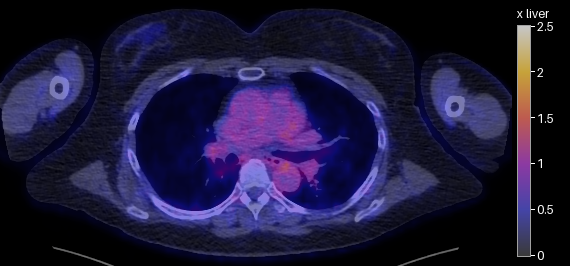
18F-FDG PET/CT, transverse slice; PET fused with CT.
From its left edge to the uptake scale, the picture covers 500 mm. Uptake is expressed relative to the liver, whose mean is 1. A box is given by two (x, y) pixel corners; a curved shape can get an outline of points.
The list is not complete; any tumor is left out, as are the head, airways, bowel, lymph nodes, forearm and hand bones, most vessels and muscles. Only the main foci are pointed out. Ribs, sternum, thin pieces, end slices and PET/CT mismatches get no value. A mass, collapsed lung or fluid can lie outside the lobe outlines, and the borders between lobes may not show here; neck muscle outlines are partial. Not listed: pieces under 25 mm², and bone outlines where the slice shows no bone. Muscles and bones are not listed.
Chest.
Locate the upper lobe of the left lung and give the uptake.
At (292, 73)-(377, 189); about 0.3 x liver.
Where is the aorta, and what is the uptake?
At (232, 90)-(264, 124) and (273, 162)-(300, 192); about 0.9 x liver.
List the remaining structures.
Lower lobe of the right lung: (153, 163)-(238, 210); about 0.3 x liver
Lower lobe of the left lung: (284, 173)-(355, 207); about 0.4 x liver
Upper lobe of the right lung: (136, 76)-(235, 184); about 0.2 x liver
Pulmonary artery: (221, 92)-(291, 150); about 0.8 x liver